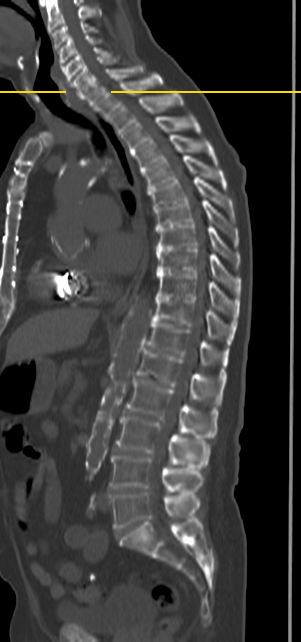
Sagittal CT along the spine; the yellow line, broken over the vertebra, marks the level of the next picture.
Level: C7.
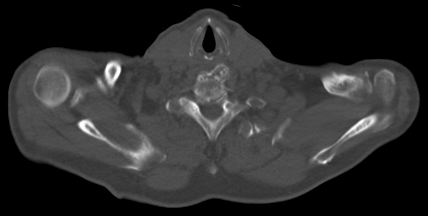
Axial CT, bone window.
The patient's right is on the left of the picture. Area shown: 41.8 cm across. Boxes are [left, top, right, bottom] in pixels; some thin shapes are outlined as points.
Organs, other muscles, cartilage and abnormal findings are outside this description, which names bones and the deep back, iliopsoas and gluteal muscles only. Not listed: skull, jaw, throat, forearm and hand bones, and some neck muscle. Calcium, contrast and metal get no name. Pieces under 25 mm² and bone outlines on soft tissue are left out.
On this slice:
- Part of C6: [202, 63, 228, 76]
- C7 vertebra: [191, 75, 228, 100]
- Part of T1: outline 223,95 229,101 245,104 247,108 232,116 215,140 209,139 190,114 166,108 169,100 185,97 198,104 203,117 215,120 223,111 222,104 217,102
- Part of T2: [239, 121, 251, 137] and [211, 166, 215, 173]
- Left 1st rib: [246, 98, 264, 107]
- Left 2nd rib: [252, 126, 264, 131]
- Left clavicle: [322, 72, 370, 101]
- Right clavicle: [102, 60, 120, 89]
- Right humerus: [31, 63, 72, 108]
- Left scapula: outline 382,70 393,75 396,85 388,123 349,139 326,162 311,162 316,153 336,141 356,122 380,109 377,98 370,93 370,81
- Right scapula: outline 85,118 91,119 109,139 124,146 135,148 146,137 154,147 154,153 140,168 123,166 123,157 119,153 77,126 77,122 and [69, 76, 108, 106]
- Left deep back muscles: [219, 126, 248, 165]
- Right deep back muscles: [174, 118, 204, 160]